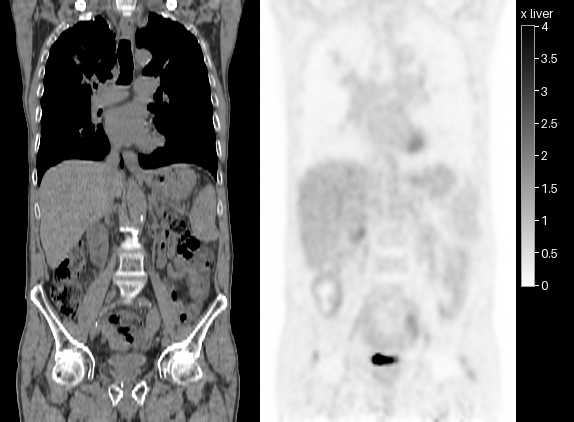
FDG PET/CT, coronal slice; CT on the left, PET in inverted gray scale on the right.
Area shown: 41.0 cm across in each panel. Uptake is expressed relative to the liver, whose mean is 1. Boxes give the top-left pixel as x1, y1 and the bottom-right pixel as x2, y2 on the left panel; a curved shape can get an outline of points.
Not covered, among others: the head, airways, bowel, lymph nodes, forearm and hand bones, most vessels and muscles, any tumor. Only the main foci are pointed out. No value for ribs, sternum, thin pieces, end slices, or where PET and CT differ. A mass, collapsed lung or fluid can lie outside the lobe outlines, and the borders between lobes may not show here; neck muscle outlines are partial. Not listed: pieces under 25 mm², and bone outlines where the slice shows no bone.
The plane lies in the middle of the trunk.
On this slice:
- Urinary bladder: x1=108 y1=353 x2=145 y2=371; peak over 4 x liver, where the scale ends
- Liver: x1=40 y1=163 x2=108 y2=268 and x1=112 y1=172 x2=123 y2=196; mean uptake on this slice 1.0 times the whole liver's mean
- Left lower lobe: x1=138 y1=109 x2=216 y2=177; mean uptake 0.2 times the liver's
- Right lower lobe: x1=37 y1=106 x2=109 y2=183 and x1=119 y1=159 x2=123 y2=168; mean uptake 0.2 times the liver's
- Right middle lobe: x1=75 y1=103 x2=90 y2=118
- Left upper lobe: x1=135 y1=13 x2=211 y2=130; mean uptake 0.2 times the liver's
- Right upper lobe: x1=41 y1=19 x2=115 y2=108; mean uptake 0.2 times the liver's
- Pancreas: x1=155 y1=203 x2=164 y2=215 and x1=158 y1=197 x2=164 y2=202
- Spleen: x1=189 y1=178 x2=217 y2=240; mean uptake 0.7 times the liver's
- Stomach: x1=143 y1=163 x2=195 y2=199; mean uptake 0.9 times the liver's
- Myocardium: x1=141 y1=134 x2=164 y2=152
- Left atrium: x1=105 y1=106 x2=147 y2=143; mean uptake 0.8 times the liver's
- Aorta: x1=126 y1=175 x2=146 y2=221 and x1=135 y1=50 x2=150 y2=62; mean uptake 0.8 times the liver's
- Left iliac artery: x1=140 y1=297 x2=150 y2=305 and x1=163 y1=328 x2=165 y2=333
- Right iliac artery: x1=95 y1=306 x2=107 y2=330
- Left external iliac vein: x1=161 y1=334 x2=169 y2=346
- Left iliac vein: x1=134 y1=303 x2=144 y2=315
- Right iliac vein: x1=106 y1=288 x2=116 y2=302 and x1=90 y1=325 x2=96 y2=337
- Inferior vena cava: x1=102 y1=144 x2=118 y2=218; mean uptake 0.7 times the liver's
- Pulmonary artery: x1=94 y1=88 x2=127 y2=108 and x1=135 y1=78 x2=154 y2=93; mean uptake 0.8 times the liver's
- Left gluteus medius: x1=218 y1=316 x2=232 y2=362; mean uptake 0.2 times the liver's
- Right gluteus medius: x1=21 y1=316 x2=38 y2=371; mean uptake 0.3 times the liver's
- Left gluteus minimus: x1=205 y1=319 x2=218 y2=365; mean uptake 0.2 times the liver's
- Right gluteus minimus: x1=38 y1=309 x2=51 y2=362; mean uptake 0.3 times the liver's
- Left iliopsoas: x1=154 y1=278 x2=195 y2=343 and x1=189 y1=388 x2=199 y2=402; mean uptake 0.3 times the liver's
- Right iliopsoas: outline 106,266 109,266 109,280 100,312 93,324 88,328 83,343 78,343 54,313 57,316 62,316 63,319 68,319 69,322 77,322 79,309 83,297 86,296 86,291 99,274 100,269 105,269 and x1=52 y1=388 x2=66 y2=402; mean uptake 0.3 times the liver's
- Left ilium and acetabulum: outline 217,297 225,297 226,305 221,309 221,312 216,313 208,325 205,337 201,341 199,355 196,358 181,358 172,371 167,371 165,377 160,377 157,363 162,353 172,344 180,344 181,341 187,340 189,334 195,330 197,325 208,315 212,306 215,305; mean uptake 0.2 times the liver's
- Left pubic bone: x1=132 y1=381 x2=147 y2=405; mean uptake 0.3 times the liver's
- Right ilium and acetabulum: outline 34,288 41,288 50,312 58,319 64,330 70,334 72,340 87,347 93,356 93,377 88,377 88,368 81,368 76,362 70,362 69,358 56,358 56,341 48,319 45,318 42,309 31,299 31,291; mean uptake 0.3 times the liver's
- Right pubic bone: x1=108 y1=384 x2=122 y2=405; mean uptake 0.4 times the liver's
- Left clavicle: x1=167 y1=0 x2=175 y2=8
- Right clavicle: x1=75 y1=0 x2=85 y2=12
- Left femur: x1=171 y1=359 x2=202 y2=383; mean uptake 0.1 times the liver's
- Right femur: x1=52 y1=356 x2=84 y2=383; mean uptake 0.2 times the liver's
- Vertebrae (parts of five levels): x1=116 y1=0 x2=135 y2=8 and x1=124 y1=13 x2=129 y2=15 and x1=122 y1=228 x2=139 y2=249 and x1=116 y1=253 x2=144 y2=274 and x1=117 y1=281 x2=142 y2=299; mean uptake 0.5 times the liver's
- Right ribs: x1=80 y1=13 x2=90 y2=21 and x1=57 y1=25 x2=67 y2=30 and x1=48 y1=38 x2=55 y2=43 and x1=41 y1=53 x2=47 y2=62 and x1=39 y1=69 x2=44 y2=77 and x1=37 y1=84 x2=42 y2=96 and x1=36 y1=109 x2=41 y2=121 and x1=34 y1=134 x2=38 y2=152 and x1=32 y1=169 x2=36 y2=183 and x1=34 y1=203 x2=39 y2=215
- Left ribs: x1=162 y1=13 x2=175 y2=21 and x1=187 y1=28 x2=196 y2=33 and x1=198 y1=41 x2=205 y2=49 and x1=204 y1=56 x2=210 y2=65 and x1=208 y1=75 x2=214 y2=87 and x1=211 y1=97 x2=217 y2=105 and x1=213 y1=116 x2=219 y2=130 and x1=216 y1=141 x2=221 y2=155 and x1=217 y1=172 x2=221 y2=183 and x1=218 y1=203 x2=221 y2=208
Increased uptake in or close to the urinary bladder lies at x1=111 y1=353 x2=137 y2=365; peak over 4 x liver, where the scale ends.